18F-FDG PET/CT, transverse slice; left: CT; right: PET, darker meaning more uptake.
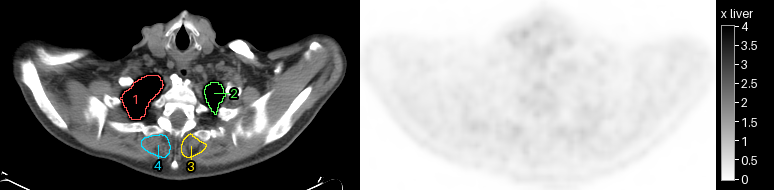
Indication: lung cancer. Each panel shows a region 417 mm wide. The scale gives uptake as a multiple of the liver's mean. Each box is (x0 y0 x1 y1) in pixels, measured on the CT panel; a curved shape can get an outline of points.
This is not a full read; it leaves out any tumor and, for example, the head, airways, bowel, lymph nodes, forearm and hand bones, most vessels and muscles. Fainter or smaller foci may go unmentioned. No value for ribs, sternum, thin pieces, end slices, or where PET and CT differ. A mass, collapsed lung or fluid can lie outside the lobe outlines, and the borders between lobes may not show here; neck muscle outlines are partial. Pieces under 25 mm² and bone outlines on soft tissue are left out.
The slice passes through the thoracic inlet.
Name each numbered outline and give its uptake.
1: right upper lobe
2: left upper lobe
3: left deep back muscles, mean uptake 0.4 times the liver's
4: right deep back muscles, mean uptake 0.5 times the liver's
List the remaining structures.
Left clavicle: (231 42 254 59)
Right clavicle: (45 55 75 63)
Left scapula: (238 96 266 139) and outline 309,86 311,91 294,112 288,129 280,136 267,140 271,128 295,98 and (306 43 326 68)
Right scapula: outline 28,65 34,70 46,98 64,126 57,123 51,113 39,104 26,82 24,69 and (91 101 105 124)
Vertebrae (parts of three levels): (165 80 195 103) and outline 168,103 193,107 194,126 181,136 177,133 178,131 190,119 181,108 176,108 170,114 164,115 165,106 and (158 118 172 132) and (144 126 160 135) and (195 130 209 140) and (172 162 176 167); mean uptake 0.6 times the liver's
Right ribs: (120 79 132 85) and (106 96 120 107) and (157 97 164 105) and (113 123 144 131)
Left ribs: (226 83 240 96) and (196 102 205 112) and (219 108 241 120) and (208 130 224 136)